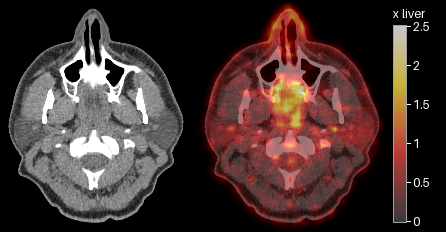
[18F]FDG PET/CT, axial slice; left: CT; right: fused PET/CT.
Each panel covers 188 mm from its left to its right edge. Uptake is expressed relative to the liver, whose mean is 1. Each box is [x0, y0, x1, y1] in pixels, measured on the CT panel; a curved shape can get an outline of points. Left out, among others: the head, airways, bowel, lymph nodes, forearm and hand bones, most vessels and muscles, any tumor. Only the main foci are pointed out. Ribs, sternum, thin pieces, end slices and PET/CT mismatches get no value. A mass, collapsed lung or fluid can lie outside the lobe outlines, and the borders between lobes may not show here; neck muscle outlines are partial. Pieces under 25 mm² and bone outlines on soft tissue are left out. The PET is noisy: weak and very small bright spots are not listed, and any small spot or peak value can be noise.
Level of the upper cervical spine.
[{"structure": "cervical vertebrae (parts of two levels)", "location": "[101, 136, 117, 153] and [71, 137, 85, 155] and [88, 139, 108, 153] and [124, 140, 134, 147] and [86, 171, 100, 189]"}]
There is a focus of increased uptake at the level of the upper neck, near the midline, in front of the spine (peak over 2.5 x liver, where the scale ends), at [76, 81, 110, 127].